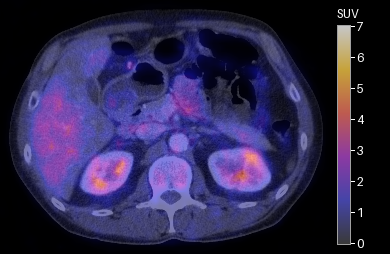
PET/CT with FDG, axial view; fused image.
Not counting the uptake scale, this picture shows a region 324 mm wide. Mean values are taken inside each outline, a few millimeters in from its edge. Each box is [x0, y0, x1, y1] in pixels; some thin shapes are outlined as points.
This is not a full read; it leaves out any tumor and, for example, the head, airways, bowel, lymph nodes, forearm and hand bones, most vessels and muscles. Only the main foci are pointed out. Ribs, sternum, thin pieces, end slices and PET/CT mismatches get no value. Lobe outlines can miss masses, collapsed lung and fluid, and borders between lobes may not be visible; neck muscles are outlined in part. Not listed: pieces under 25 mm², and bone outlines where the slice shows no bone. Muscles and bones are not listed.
Abdominal level.
Left adrenal gland: [199, 127, 218, 134]. Right adrenal gland at [126, 135, 135, 138]. The gallbladder is at [86, 78, 99, 101], SUVmean 0.7. Left kidney, [208, 147, 270, 191], SUVmean 2.5. Right kidney [80, 150, 133, 194]: SUVmean 2.8. Liver, [31, 36, 113, 198], SUVmean 1.8. Pancreas [217, 122, 272, 149] and [143, 95, 173, 121]: SUVmean 1.5. The stomach is at [112, 38, 188, 101], SUVmean 0.6. Aorta, [169, 133, 188, 151], SUVmean 1.7. Inferior vena cava, [136, 124, 159, 138], SUVmean 1.8. The portal and splenic vein is at [162, 104, 175, 117].
On PET there is increased uptake at [238, 172, 244, 177] and [247, 154, 255, 160], in or next to the left kidney (highest among them: peak SUV 4.4 in this picture). On PET there is increased uptake at [96, 180, 103, 186], in or next to the right kidney (peak SUV 4.7 in this picture).